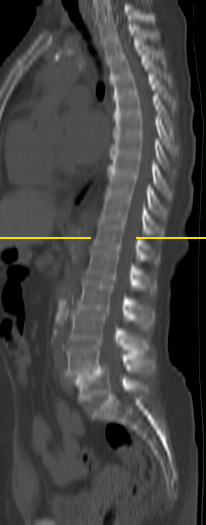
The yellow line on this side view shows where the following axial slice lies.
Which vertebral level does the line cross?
The line crosses the T12 vertebral body.
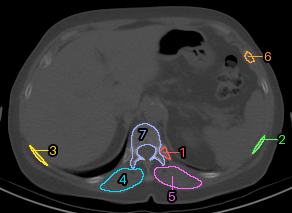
CT, axial slice, bone window.
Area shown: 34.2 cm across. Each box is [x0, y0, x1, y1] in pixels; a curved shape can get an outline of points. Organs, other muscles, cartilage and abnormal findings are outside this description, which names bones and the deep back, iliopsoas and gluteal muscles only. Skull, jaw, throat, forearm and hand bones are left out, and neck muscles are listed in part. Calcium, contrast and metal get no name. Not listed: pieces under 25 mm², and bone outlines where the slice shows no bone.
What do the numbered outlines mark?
1: left rib 12
2: left rib 10
3: right rib 10
4: right paraspinal muscles
5: left paraspinal muscles
6: left rib 8
7: T12
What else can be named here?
Part of T11: [146, 175, 152, 180]
Left rib 9: [262, 79, 267, 93]
Left rib 11: [201, 173, 219, 177]
Right rib 8: [40, 57, 48, 66]
Right rib 9: [25, 84, 31, 98]
Right rib 11: [86, 177, 102, 182]
Right rib 12: [123, 150, 130, 162]